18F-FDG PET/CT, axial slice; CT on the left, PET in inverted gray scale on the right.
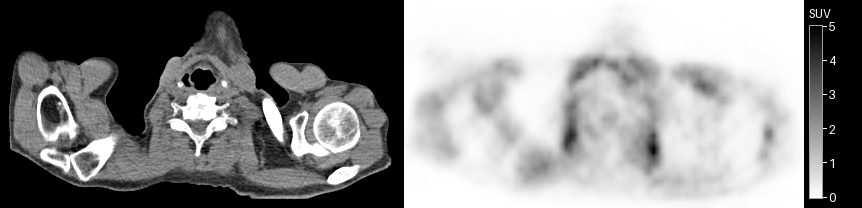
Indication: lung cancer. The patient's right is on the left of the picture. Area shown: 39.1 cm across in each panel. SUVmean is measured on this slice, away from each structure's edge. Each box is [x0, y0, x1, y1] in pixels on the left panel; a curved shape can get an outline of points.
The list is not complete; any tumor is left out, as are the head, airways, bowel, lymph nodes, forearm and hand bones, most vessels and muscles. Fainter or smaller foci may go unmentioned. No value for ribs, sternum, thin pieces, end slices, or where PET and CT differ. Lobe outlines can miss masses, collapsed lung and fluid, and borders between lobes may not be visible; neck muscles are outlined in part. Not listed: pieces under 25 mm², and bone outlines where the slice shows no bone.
Level of the lower cervical spine.
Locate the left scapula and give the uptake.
At [291, 113, 333, 157] and [328, 166, 357, 184]; SUVmean 0.5.
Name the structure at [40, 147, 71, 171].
Right scapula, SUVmean 0.7.
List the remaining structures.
Left clavicle: [262, 96, 282, 138]; SUVmean 0.7
Right clavicle: [70, 133, 117, 175]; SUVmean 0.5
Cervical vertebrae (parts of two levels): [171, 97, 228, 119] and [208, 114, 236, 128] and [170, 119, 187, 127] and [173, 126, 221, 154]
Left deep back muscles (part): [207, 139, 232, 165]; SUVmean 1.1
Left humerus: [314, 103, 359, 153]; SUVmean 0.3
Right humerus: [37, 87, 76, 146]; SUVmean 0.5
Right deep back muscles (part): [164, 135, 189, 161]; SUVmean 1.4
There is a focus of increased uptake in the lower neck, far left of the midline (peak above SUV 5, the top of the scale), at [240, 129, 254, 165]. Focal uptake in the lower neck, right of the midline, next to the right deep back muscles and the spine, at [159, 103, 173, 152]: peak SUV 4.3 in this picture. A focus of increased uptake lies in the lower neck, right of the midline, in front of the spine, at [169, 59, 196, 79]; peak SUV 3.2 in this picture. Focal uptake in the left arm or shoulder, at [292, 80, 305, 90]: peak SUV 3.1 in this picture.